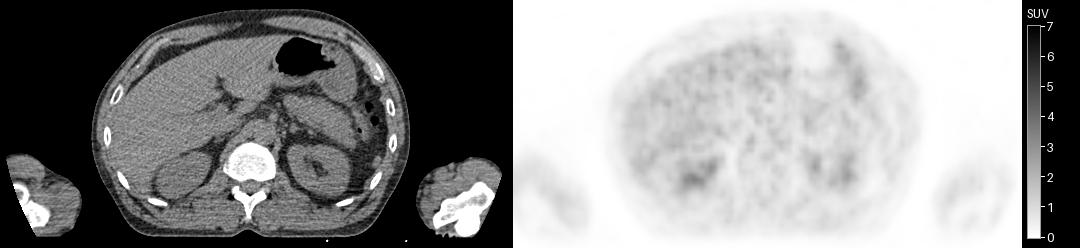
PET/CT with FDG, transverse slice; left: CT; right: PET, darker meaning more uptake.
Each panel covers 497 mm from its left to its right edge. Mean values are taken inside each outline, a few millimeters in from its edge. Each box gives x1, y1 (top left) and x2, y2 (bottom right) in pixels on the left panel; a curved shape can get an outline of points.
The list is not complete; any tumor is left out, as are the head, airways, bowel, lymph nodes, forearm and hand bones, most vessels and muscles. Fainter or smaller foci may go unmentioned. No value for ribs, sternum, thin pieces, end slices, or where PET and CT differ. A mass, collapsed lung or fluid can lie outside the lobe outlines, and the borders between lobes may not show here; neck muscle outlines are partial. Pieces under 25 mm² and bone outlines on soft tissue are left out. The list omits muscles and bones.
The slice passes through the abdomen.
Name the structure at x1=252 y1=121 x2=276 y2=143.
Aorta, mean SUV 1.3.
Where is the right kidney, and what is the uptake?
At x1=157 y1=151 x2=211 y2=198; mean SUV 2.2.
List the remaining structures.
Spleen: x1=374 y1=158 x2=379 y2=166
Left kidney: x1=288 y1=144 x2=348 y2=195; mean SUV 1.6
Left adrenal: x1=289 y1=124 x2=300 y2=132
Portal or splenic vein: x1=200 y1=105 x2=227 y2=117
Liver: x1=112 y1=34 x2=290 y2=194; mean SUV 1.4
IVC: x1=215 y1=118 x2=239 y2=135
Pancreas: x1=283 y1=94 x2=354 y2=147; mean SUV 1.2
Stomach with its contents: x1=271 y1=34 x2=356 y2=101; mean SUV 1.1
Right adrenal: x1=214 y1=136 x2=223 y2=143